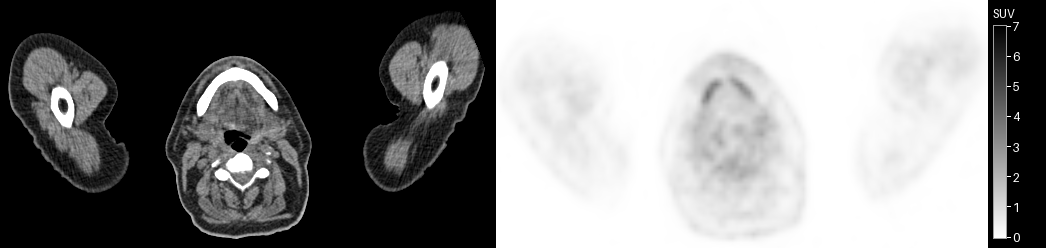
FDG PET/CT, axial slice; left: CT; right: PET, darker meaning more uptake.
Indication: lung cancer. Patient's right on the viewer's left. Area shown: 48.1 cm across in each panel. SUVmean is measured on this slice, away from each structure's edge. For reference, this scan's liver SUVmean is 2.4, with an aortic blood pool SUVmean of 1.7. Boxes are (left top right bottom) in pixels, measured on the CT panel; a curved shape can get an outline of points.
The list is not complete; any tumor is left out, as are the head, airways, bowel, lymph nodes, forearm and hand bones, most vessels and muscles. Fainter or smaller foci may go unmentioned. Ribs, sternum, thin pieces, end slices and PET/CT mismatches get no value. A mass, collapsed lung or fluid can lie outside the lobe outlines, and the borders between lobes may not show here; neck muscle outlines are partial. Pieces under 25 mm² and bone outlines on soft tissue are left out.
Level of the middle cervical spine.
On this slice:
Left humerus: (423 60 447 108); SUVmean about 0.5
Right humerus: (51 86 73 127); SUVmean about 0.4
Cervical vertebrae (parts of two levels): (228 154 252 170) and (255 168 268 175) and (218 169 228 176) and (216 172 227 179) and (231 179 246 189); SUVmean about 2.0